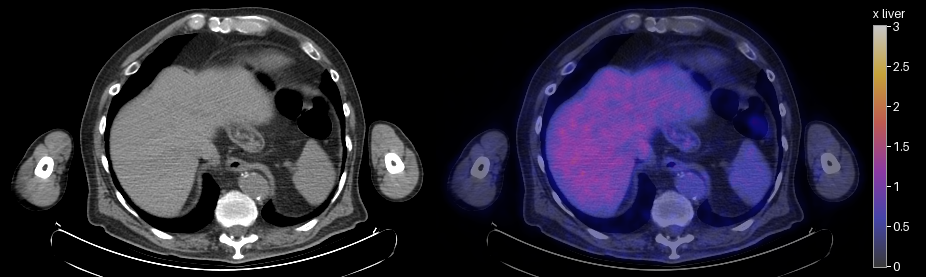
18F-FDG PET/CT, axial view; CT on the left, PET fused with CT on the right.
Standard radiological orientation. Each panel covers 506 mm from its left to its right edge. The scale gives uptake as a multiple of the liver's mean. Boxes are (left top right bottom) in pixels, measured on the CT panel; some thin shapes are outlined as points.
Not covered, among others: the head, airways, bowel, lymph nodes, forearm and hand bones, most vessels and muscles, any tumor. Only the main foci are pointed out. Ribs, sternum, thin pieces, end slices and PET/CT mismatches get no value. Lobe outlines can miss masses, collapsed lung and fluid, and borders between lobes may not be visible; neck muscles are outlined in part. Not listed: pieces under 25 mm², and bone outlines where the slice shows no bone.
Lower chest and upper abdomen.
Liver (109 67 268 217): mean uptake on this slice 1.0 times the whole liver's mean. Left lower lobe: outline 327,201 321,212 291,224 269,222 262,214 263,207 270,202 273,212 278,215 285,218 303,218 and (335 102 344 136) and (344 146 345 160). The right lower lobe is at outline 112,173 131,204 145,214 166,220 184,218 199,205 203,196 204,177 208,175 217,186 212,217 194,231 160,230 145,221 119,191 and outline 131,90 139,90 118,106 109,122 107,140 105,140 105,127 114,96 121,91 and (105 142 107 149), mean uptake 0.3 times the liver's. The right middle lobe is at outline 185,35 193,35 177,47 172,57 161,65 147,84 139,89 122,90 128,79 139,71 145,60 160,45 169,38, mean uptake 0.1 times the liver's. Left upper lobe: (320 72 340 103). Spleen (292 140 335 204): mean uptake 0.6 times the liver's. The stomach is at (224 122 263 151), mean uptake 0.7 times the liver's. Right ventricle at (252 52 284 69). The aorta is at (239 172 268 198), mean uptake 0.6 times the liver's. Inferior vena cava: (196 149 206 158). The left deep back muscles are at (245 233 291 255), mean uptake 0.3 times the liver's. The right deep back muscles are at (183 238 230 255), mean uptake 0.3 times the liver's. Left humerus, (385 153 403 173), mean uptake 0.1 times the liver's. Right humerus, (35 156 53 178), mean uptake 0.1 times the liver's. The sternum is at (210 20 229 32). Vertebrae (parts of two levels): (217 194 256 226) and (221 235 228 238) and outline 244,238 256,238 253,241 244,243 239,248 238,251 241,257 238,258 234,257 236,249 232,245 220,240 224,239 239,242. The right ribs are at (125 62 138 74) and (110 85 118 95) and (100 116 105 134) and (102 156 108 172) and (116 192 135 215) and (152 229 172 238). Left ribs: (311 51 319 59) and (331 70 338 81) and (343 104 348 114) and (346 136 351 150) and (333 173 345 200) and (297 219 316 230).